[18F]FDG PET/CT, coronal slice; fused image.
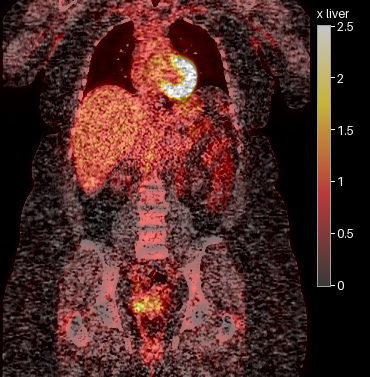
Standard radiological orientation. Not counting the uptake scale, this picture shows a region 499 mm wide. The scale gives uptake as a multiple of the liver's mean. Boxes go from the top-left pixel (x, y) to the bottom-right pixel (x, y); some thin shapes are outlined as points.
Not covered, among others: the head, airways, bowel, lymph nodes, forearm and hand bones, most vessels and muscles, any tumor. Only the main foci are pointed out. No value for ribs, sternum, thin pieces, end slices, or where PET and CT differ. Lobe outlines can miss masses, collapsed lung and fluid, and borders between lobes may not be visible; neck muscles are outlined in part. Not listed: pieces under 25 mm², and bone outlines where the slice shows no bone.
The plane lies in the middle of the trunk.
Left adrenal gland: (168, 147) to (174, 156). Right kidney at (109, 170) to (125, 193). Liver (73, 87) to (151, 197): here 1.1 times the whole liver's mean. Left lower lobe: outline (217, 79) (223, 79) (228, 94) (224, 93) (220, 88) (213, 86) (200, 87) (197, 90) (194, 90) (197, 85) (216, 81) and (166, 104) to (173, 109). The right lower lobe is at outline (104, 82) (105, 84) (132, 88) (134, 93) (128, 93) (127, 91) (114, 86) (100, 86) (93, 88) (83, 97) (87, 85) (103, 84). Right middle lobe, (86, 62) to (131, 87), mean uptake 0.3 times the liver's. Left upper lobe (168, 21) to (223, 86): mean uptake 0.4 times the liver's. The right upper lobe is at (91, 23) to (132, 64), mean uptake 0.3 times the liver's. The pancreas is at (172, 135) to (193, 150), mean uptake 0.8 times the liver's. Stomach (164, 106) to (197, 130): mean uptake 0.9 times the liver's. The left thyroid lobe is at (158, 0) to (165, 9). Right thyroid lobe at (144, 0) to (151, 6). The myocardium is at outline (178, 60) (192, 67) (195, 73) (195, 81) (189, 93) (179, 99) (171, 99) (166, 96) (165, 89) (169, 92) (179, 92) (188, 84) (188, 72) (184, 68) (174, 65), above 2.5 times the liver's mean, the top of the scale. Left atrium (151, 60) to (172, 88): mean uptake 1.2 times the liver's. The right atrium is at (131, 63) to (154, 91), mean uptake 1.0 times the liver's. Left ventricle (166, 66) to (187, 91): mean uptake 1.7 times the liver's. Aorta (139, 29) to (161, 55) and (151, 125) to (163, 166): mean uptake 0.9 times the liver's. Inferior vena cava, (132, 91) to (154, 160), mean uptake 0.9 times the liver's. The pulmonary artery is at (154, 41) to (168, 52), mean uptake 1.0 times the liver's. Left gluteus maximus (225, 361) to (235, 376): mean uptake 0.2 times the liver's. The right gluteus maximus is at (66, 362) to (76, 376). Left gluteus medius, (204, 244) to (239, 310), mean uptake 0.3 times the liver's. The right gluteus medius is at (61, 248) to (95, 316), mean uptake 0.3 times the liver's. The left gluteus minimus is at (205, 288) to (217, 307). Right gluteus minimus outline (98, 268) (101, 278) (95, 301) (89, 309) (80, 311) (87, 303) (94, 282) (94, 274): mean uptake 0.3 times the liver's. The left psoas is at (166, 188) to (198, 254), mean uptake 0.2 times the liver's. The right iliopsoas is at (96, 185) to (137, 265), mean uptake 0.2 times the liver's. Left ilium and acetabulum outline (211, 236) (220, 238) (220, 243) (207, 247) (199, 260) (199, 288) (208, 307) (201, 314) (199, 325) (180, 332) (183, 317) (185, 316) (185, 308) (190, 298) (190, 289) (188, 288) (183, 268) (186, 263) (189, 263) (195, 257) (202, 244): mean uptake 0.5 times the liver's. Left ischium at (171, 336) to (178, 350). Right ilium and acetabulum outline (85, 239) (97, 246) (108, 264) (117, 268) (118, 276) (114, 288) (114, 301) (121, 331) (104, 325) (104, 312) (97, 309) (96, 298) (102, 284) (103, 266) (98, 255) (93, 250) (80, 245) (80, 242): mean uptake 0.5 times the liver's. Right ischium at (124, 336) to (130, 351). Sacrum, (135, 245) to (168, 259), mean uptake 0.5 times the liver's. The left femur is at (218, 314) to (234, 341) and (198, 310) to (207, 320), mean uptake 0.2 times the liver's. Right femur (66, 312) to (87, 347) and (94, 307) to (106, 320): mean uptake 0.3 times the liver's. The left humerus is at (235, 0) to (255, 8), mean uptake 0.4 times the liver's. Right humerus (58, 0) to (76, 11): mean uptake 0.4 times the liver's. Vertebrae (parts of four levels) (144, 177) to (162, 184) and (138, 188) to (165, 206) and (138, 208) to (166, 225) and (138, 229) to (165, 244): mean uptake 0.8 times the liver's. Right ribs: (121, 19) to (129, 22) and (108, 26) to (111, 30) and (94, 41) to (98, 44) and (87, 56) to (90, 59) and (85, 67) to (88, 72) and (82, 79) to (85, 84) and (79, 91) to (81, 99) and (76, 109) to (79, 116) and (71, 128) to (73, 134) and (68, 150) to (70, 156) and (73, 175) to (75, 179). Left ribs at (183, 19) to (191, 22) and (202, 26) to (206, 30) and (214, 38) to (218, 42) and (219, 50) to (223, 55) and (223, 62) to (226, 68) and (225, 75) to (229, 80) and (229, 89) to (231, 96) and (230, 104) to (232, 112) and (235, 122) to (237, 128) and (237, 147) to (239, 152).
Further areas of uptake in the abdomen or pelvis: (136, 305) to (140, 309); peak uptake 2.2 times the liver's mean.